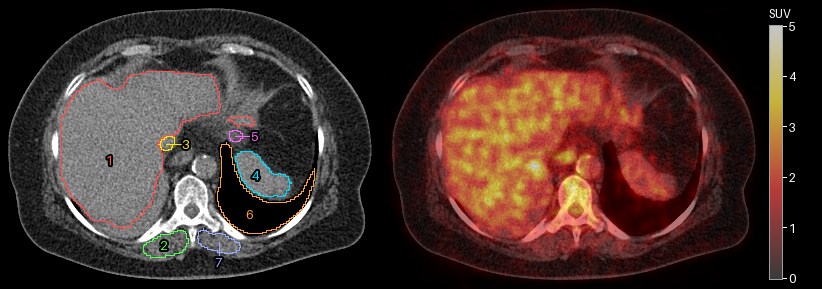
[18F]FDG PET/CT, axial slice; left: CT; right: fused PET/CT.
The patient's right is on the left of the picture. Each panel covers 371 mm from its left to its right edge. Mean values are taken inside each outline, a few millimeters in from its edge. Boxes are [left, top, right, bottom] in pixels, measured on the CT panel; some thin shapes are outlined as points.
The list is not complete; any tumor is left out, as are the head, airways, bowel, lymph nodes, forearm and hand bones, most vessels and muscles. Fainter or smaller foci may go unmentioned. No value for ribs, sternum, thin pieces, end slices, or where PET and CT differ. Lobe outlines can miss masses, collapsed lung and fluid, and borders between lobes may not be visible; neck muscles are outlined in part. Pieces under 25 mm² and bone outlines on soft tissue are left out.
Lower chest and upper abdomen.
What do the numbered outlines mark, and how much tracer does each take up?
1: liver, SUVmean 2.6
2: right deep back muscles, SUVmean 1.0
3: inferior vena cava
4: spleen, SUVmean 1.8
5: stomach
6: left lower lobe, SUVmean 0.7
7: left deep back muscles, SUVmean 0.9
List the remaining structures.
Aorta: [192, 154, 217, 178]; SUVmean 2.0
Vertebrae (parts of two levels): [164, 176, 218, 232] and [188, 227, 197, 241]; SUVmean 3.1
Right ribs: [64, 74, 83, 96] and [52, 133, 57, 158] and [66, 197, 106, 237] and [140, 221, 165, 240]
Left ribs: [298, 76, 313, 98] and [318, 128, 322, 153] and [267, 201, 309, 237] and [210, 208, 243, 238]